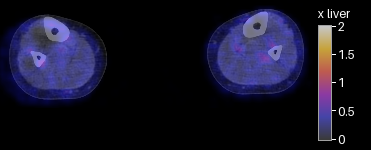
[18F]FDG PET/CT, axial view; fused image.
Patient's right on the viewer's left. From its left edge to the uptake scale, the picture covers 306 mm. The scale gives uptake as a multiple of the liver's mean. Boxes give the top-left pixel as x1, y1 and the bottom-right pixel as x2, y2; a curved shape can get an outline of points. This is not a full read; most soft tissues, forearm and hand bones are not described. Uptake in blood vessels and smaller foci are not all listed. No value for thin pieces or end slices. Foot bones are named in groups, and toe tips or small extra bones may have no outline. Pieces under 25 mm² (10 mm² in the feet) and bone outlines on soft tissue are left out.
Lower legs.
Left fibula: x1=268 y1=45 x2=281 y2=59. Right fibula: x1=31 y1=51 x2=45 y2=66. The left tibia is at x1=243 y1=11 x2=268 y2=38, mean uptake 0.1 times the liver's. The right tibia is at x1=43 y1=16 x2=69 y2=42, mean uptake 0.3 times the liver's.